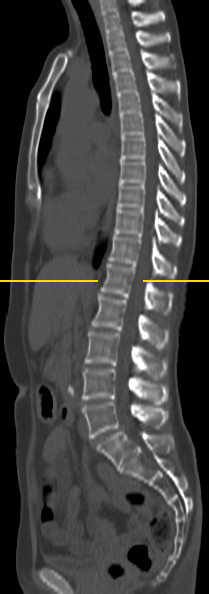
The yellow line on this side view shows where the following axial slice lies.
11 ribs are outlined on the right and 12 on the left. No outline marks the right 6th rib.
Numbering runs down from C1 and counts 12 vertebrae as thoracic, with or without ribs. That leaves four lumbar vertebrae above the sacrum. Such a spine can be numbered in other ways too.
The slice is at T12.
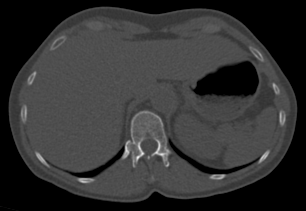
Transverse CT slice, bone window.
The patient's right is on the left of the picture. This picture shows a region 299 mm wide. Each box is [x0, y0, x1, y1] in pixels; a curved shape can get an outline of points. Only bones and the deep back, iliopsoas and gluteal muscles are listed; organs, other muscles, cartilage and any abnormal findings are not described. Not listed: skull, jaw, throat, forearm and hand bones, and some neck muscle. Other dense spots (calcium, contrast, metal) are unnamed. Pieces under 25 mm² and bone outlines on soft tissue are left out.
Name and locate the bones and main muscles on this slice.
T12 vertebra: [131, 111, 172, 167]. Left deep back muscles: [156, 163, 207, 190]. The right deep back muscles are at [99, 163, 147, 191]. Right ribs at [51, 35, 65, 48] and [28, 71, 36, 84] and [20, 105, 25, 122] and [122, 141, 131, 158] and [36, 151, 48, 167] and [77, 178, 93, 182]. Left ribs: [250, 46, 262, 60] and [273, 83, 278, 93] and [280, 109, 284, 124] and [259, 149, 269, 162] and [210, 174, 225, 179].